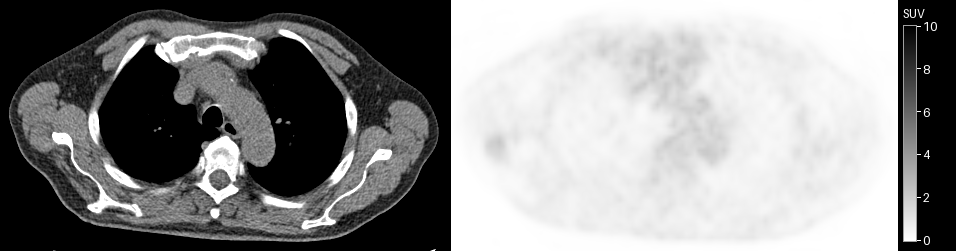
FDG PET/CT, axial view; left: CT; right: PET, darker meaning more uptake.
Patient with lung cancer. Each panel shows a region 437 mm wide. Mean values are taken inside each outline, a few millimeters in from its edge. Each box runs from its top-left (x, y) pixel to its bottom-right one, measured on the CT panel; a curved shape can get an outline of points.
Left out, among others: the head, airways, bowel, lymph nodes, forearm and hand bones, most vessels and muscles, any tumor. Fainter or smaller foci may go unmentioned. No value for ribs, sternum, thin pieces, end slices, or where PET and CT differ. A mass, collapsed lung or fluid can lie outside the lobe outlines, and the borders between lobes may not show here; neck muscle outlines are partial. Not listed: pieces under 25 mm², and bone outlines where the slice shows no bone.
Thoracic level.
[{"structure": "left lower lobe", "location": "(249, 165) to (325, 195)", "uptake": "SUVmean about 0.4"}, {"structure": "left upper lobe", "location": "(251, 39) to (345, 175)", "uptake": "SUVmean about 0.5"}, {"structure": "right upper lobe", "location": "(100, 49) to (218, 181)", "uptake": "SUVmean about 0.5"}, {"structure": "aorta", "location": "(203, 74) to (275, 165)", "uptake": "SUVmean about 1.6"}, {"structure": "left deep back muscles", "location": "(222, 194) to (259, 219)", "uptake": "SUVmean about 0.7"}, {"structure": "right deep back muscles", "location": "(176, 190) to (210, 215)", "uptake": "SUVmean about 0.7"}, {"structure": "left scapula", "location": "outline (379, 149) (389, 150) (389, 157) (372, 162) (365, 170) (360, 187) (333, 204) (329, 216) (334, 222) (302, 227) (305, 220) (321, 217) (337, 198) (358, 185) (368, 162)"}, {"structure": "right scapula", "location": "outline (55, 132) (65, 133) (71, 138) (74, 161) (80, 169) (92, 176) (110, 198) (121, 204) (136, 204) (141, 213) (138, 215) (124, 206) (115, 204) (107, 204) (97, 212) (89, 209) (88, 205) (99, 197) (99, 188) (93, 179) (76, 167) (71, 157) (71, 149) (66, 144) (58, 143) (53, 139) (52, 135)"}, {"structure": "sternum", "location": "(188, 33) to (251, 57)"}, {"structure": "vertebrae (parts of two levels)", "location": "(206, 137) to (236, 155) and (194, 151) to (238, 202) and (211, 207) to (219, 217)", "uptake": "SUVmean about 1.3"}, {"structure": "right ribs", "location": "(115, 40) to (144, 75) and (155, 42) to (173, 61) and (89, 111) to (99, 144) and (195, 158) to (204, 172) and (106, 165) to (139, 187)"}, {"structure": "left ribs", "location": "(280, 29) to (311, 52) and (346, 99) to (356, 133) and (329, 153) to (352, 185) and (239, 164) to (243, 175) and (265, 197) to (301, 205)"}]